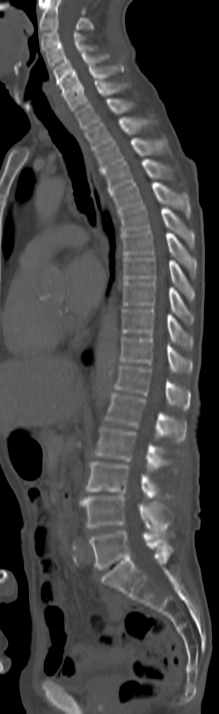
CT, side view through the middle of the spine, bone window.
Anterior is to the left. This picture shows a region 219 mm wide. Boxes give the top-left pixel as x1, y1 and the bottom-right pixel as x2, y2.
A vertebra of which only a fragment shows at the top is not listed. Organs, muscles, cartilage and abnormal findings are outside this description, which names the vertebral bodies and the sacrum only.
The vertebral bodies shown are:
- C2: x1=39 y1=0 x2=61 y2=29 (only partly shown)
- C3: x1=41 y1=33 x2=58 y2=47
- C4: x1=47 y1=48 x2=64 y2=62
- C5: x1=54 y1=63 x2=71 y2=79
- C6: x1=61 y1=76 x2=78 y2=92
- C7: x1=66 y1=89 x2=85 y2=107
- T1: x1=77 y1=107 x2=97 y2=126
- T2: x1=86 y1=126 x2=109 y2=147
- T3: x1=97 y1=146 x2=121 y2=167
- T4: x1=106 y1=165 x2=131 y2=187
- T5: x1=112 y1=186 x2=140 y2=209
- T6: x1=120 y1=209 x2=147 y2=230
- T7: x1=123 y1=234 x2=152 y2=254
- T8: x1=123 y1=258 x2=155 y2=278
- T9: x1=123 y1=285 x2=154 y2=305
- T10: x1=122 y1=312 x2=152 y2=332
- T11: x1=122 y1=339 x2=152 y2=362
- T12: x1=116 y1=366 x2=150 y2=392
- L1: x1=107 y1=394 x2=144 y2=425
- L2: x1=97 y1=429 x2=135 y2=458
- L3: x1=89 y1=462 x2=127 y2=491
- L4: x1=83 y1=495 x2=124 y2=527
- L5: x1=92 y1=531 x2=128 y2=566
- Sacrum and coccyx: x1=101 y1=552 x2=205 y2=704